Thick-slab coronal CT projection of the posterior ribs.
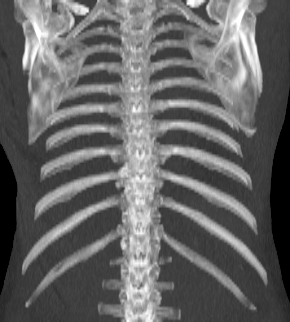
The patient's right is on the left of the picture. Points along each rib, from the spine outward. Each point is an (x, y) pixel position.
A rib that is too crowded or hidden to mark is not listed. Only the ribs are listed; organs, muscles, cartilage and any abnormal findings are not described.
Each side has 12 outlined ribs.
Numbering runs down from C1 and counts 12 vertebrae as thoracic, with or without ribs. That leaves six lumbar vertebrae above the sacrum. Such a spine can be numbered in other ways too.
Right 1st rib: (107, 5)
Left 1st rib: (186, 7)
Right 2nd rib: (107, 15) (86, 23)
Left 2nd rib: (206, 24)
Right 3rd rib: (108, 31) (87, 33)
Left 3rd rib: (166, 27) (187, 28)
Right 4th rib: (108, 47) (88, 50)
Left 4th rib: (166, 43) (186, 45)
Right 5th rib: (108, 66) (87, 69)
Left 5th rib: (166, 62) (187, 63)
Right 6th rib: (107, 88) (86, 89) (66, 97)
Left 6th rib: (166, 82) (186, 81) (207, 86)
Right 7th rib: (108, 108) (88, 108) (67, 113)
Left 7th rib: (166, 104) (187, 104) (208, 109)
Right 8th rib: (110, 128) (89, 129) (68, 134)
Left 8th rib: (168, 125) (189, 125) (210, 133)
Right 9th rib: (111, 152) (91, 153) (70, 160)
Left 9th rib: (169, 151) (191, 153) (212, 161)
Right 10th rib: (112, 175) (91, 180) (70, 190)
Left 10th rib: (170, 176) (191, 183) (211, 194)
Right 11th rib: (111, 200) (90, 210) (69, 223)
Left 11th rib: (170, 202) (190, 212) (211, 226)
Right 12th rib: (111, 235) (90, 250) (69, 262)
Left 12th rib: (169, 240) (190, 254) (210, 267)